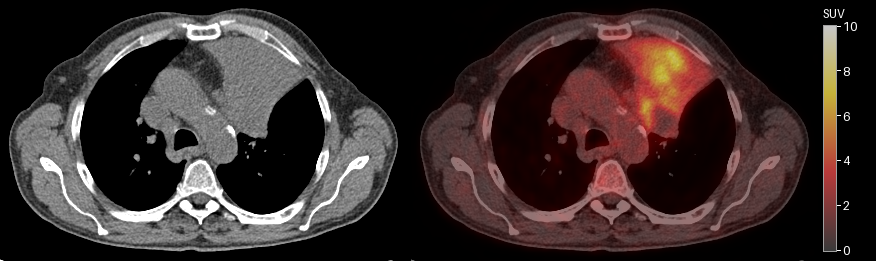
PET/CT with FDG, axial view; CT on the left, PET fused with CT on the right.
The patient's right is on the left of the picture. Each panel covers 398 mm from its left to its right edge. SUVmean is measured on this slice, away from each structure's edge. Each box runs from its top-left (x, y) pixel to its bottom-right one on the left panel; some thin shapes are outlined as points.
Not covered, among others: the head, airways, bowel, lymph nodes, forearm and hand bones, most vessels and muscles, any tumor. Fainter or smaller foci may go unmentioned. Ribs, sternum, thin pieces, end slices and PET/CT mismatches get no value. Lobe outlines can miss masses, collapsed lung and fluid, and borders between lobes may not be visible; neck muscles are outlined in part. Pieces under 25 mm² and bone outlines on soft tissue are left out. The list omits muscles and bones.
The slice passes through the chest.
[{"structure": "left lower lobe", "location": "(248, 193) to (293, 212)"}, {"structure": "right lower lobe", "location": "outline (175, 182) (177, 183) (171, 194) (159, 205) (139, 211) (123, 206) (135, 199) (160, 192)"}, {"structure": "left upper lobe", "location": "(217, 81) to (324, 209)", "uptake": "SUVmean about 0.4"}, {"structure": "right upper lobe", "location": "(80, 41) to (183, 205)", "uptake": "SUVmean about 0.6"}, {"structure": "aorta", "location": "outline (164, 70) (185, 76) (199, 93) (208, 114) (219, 119) (233, 133) (237, 149) (230, 161) (215, 161) (197, 127) (161, 100) (155, 82)", "uptake": "SUVmean about 1.8"}]
An area of increased uptake lies in the chest, left of the midline, next to a left rib, covering (217, 39) to (295, 132); peak SUV 7.7 in this picture.